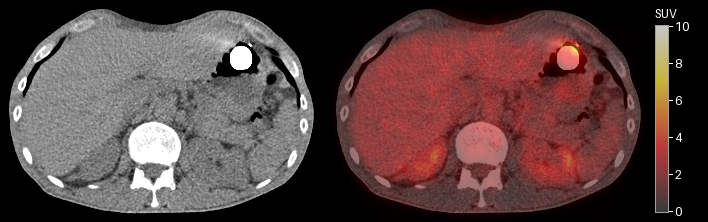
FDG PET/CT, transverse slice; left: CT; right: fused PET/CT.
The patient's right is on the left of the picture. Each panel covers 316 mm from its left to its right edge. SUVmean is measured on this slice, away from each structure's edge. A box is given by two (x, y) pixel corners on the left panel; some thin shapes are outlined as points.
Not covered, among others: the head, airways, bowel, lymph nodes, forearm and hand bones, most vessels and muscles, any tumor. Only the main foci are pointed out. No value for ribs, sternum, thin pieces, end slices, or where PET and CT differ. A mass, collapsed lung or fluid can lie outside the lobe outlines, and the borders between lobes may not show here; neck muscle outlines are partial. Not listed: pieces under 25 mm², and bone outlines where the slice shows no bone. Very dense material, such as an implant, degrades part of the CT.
The slice passes through the abdomen.
[{"structure": "left adrenal gland", "location": "(188, 117)-(198, 130)"}, {"structure": "right adrenal gland", "location": "(119, 119)-(126, 128)"}, {"structure": "left kidney", "location": "(196, 139)-(241, 181)", "uptake": "SUVmean about 2.9"}, {"structure": "right kidney", "location": "(84, 143)-(117, 171)", "uptake": "SUVmean about 3.9"}, {"structure": "liver", "location": "(24, 28)-(234, 175)", "uptake": "SUVmean about 2.4"}, {"structure": "left lower lobe", "location": "(275, 59)-(294, 84)"}, {"structure": "right lower lobe", "location": "(28, 63)-(38, 82)"}, {"structure": "pancreas", "location": "(198, 94)-(243, 138)", "uptake": "SUVmean about 2.0"}, {"structure": "spleen", "location": "(248, 102)-(297, 179)", "uptake": "SUVmean about 1.9"}, {"structure": "stomach", "location": "(204, 63)-(264, 118)", "uptake": "SUVmean about 2.0"}, {"structure": "aorta", "location": "(153, 97)-(175, 118)", "uptake": "SUVmean about 2.6"}, {"structure": "inferior vena cava", "location": "(124, 97)-(144, 114)"}, {"structure": "portal and splenic vein", "location": "(131, 80)-(147, 87)"}, {"structure": "left deep back muscles", "location": "(162, 180)-(223, 210)", "uptake": "SUVmean about 0.7"}, {"structure": "right deep back muscles", "location": "(88, 182)-(149, 208)", "uptake": "SUVmean about 0.7"}, {"structure": "left psoas", "location": "(182, 145)-(187, 165)"}, {"structure": "right psoas", "location": "(121, 154)-(126, 167)"}, {"structure": "vertebrae (parts of two levels)", "location": "(128, 122)-(180, 188) and (131, 169)-(143, 187) and (139, 177)-(166, 191) and (151, 197)-(157, 205)", "uptake": "SUVmean about 2.4"}, {"structure": "right ribs", "location": "(34, 48)-(47, 61) and (19, 77)-(26, 90) and (14, 105)-(20, 119) and (24, 148)-(30, 162) and (48, 176)-(61, 185) and (89, 185)-(97, 188)"}, {"structure": "left ribs", "location": "(301, 94)-(306, 107) and (301, 119)-(306, 131) and (288, 151)-(297, 165) and (258, 179)-(269, 187)"}]
Increased uptake in or close to the left kidney lies at (238, 153)-(245, 167); peak SUV 4.8 in this picture. On PET there is increased uptake at (103, 149)-(111, 161), in or next to the right kidney (peak SUV 4.9 in this picture).
Further areas of uptake in the abdomen or pelvis: (231, 41)-(254, 56); peak SUV 6.4 in this picture.